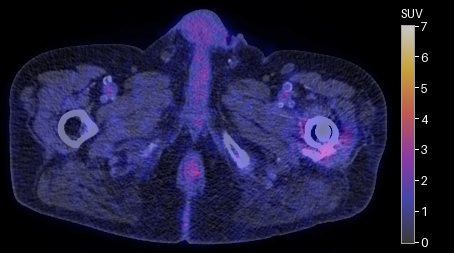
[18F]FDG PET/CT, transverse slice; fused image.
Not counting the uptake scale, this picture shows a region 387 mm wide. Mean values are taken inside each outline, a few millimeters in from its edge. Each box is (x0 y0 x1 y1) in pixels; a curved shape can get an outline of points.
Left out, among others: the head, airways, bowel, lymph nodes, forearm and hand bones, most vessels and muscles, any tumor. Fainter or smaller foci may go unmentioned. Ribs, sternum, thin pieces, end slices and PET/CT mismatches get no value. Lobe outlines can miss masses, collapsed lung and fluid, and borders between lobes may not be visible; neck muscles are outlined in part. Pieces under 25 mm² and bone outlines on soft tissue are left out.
The slice passes through the pelvis.
Left gluteus maximus, (237 179 341 224), SUVmean about 0.7. Right gluteus maximus (43 164 138 220): SUVmean about 0.6. The left inferior pubic (ischiopubic) ramus and ischium are at (222 131 248 169), SUVmean about 1.3. Right ischium: (149 144 156 150). The left femur is at (303 115 338 161), SUVmean about 1.5. Right femur (58 109 97 147): SUVmean about 0.7.